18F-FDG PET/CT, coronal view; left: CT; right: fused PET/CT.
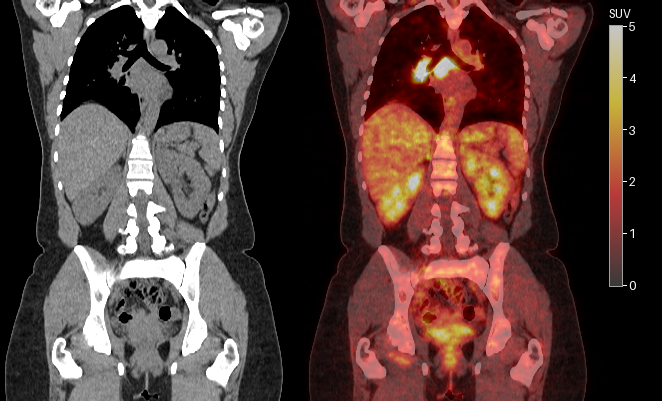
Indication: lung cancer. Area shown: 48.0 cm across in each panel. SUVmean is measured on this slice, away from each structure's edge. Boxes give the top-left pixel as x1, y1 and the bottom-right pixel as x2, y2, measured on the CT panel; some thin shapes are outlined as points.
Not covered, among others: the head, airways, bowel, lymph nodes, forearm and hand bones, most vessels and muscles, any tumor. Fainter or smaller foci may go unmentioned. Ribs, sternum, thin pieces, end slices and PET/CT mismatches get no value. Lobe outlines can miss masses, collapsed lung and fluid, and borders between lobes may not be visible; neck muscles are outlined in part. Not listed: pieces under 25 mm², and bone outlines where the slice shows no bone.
The plane lies in the middle of the trunk.
The left adrenal is at x1=157 y1=144 x2=159 y2=151. The right adrenal is at x1=119 y1=148 x2=125 y2=156. Left kidney x1=159 y1=150 x2=210 y2=216: mean SUV 3.1. Right kidney x1=72 y1=165 x2=120 y2=224: mean SUV 3.7. The liver is at x1=58 y1=105 x2=128 y2=200, mean SUV 2.5. Lower lobe of the left lung x1=155 y1=77 x2=219 y2=132: mean SUV 0.8. Lower lobe of the right lung, x1=61 y1=64 x2=139 y2=132, mean SUV 0.8. Middle lobe of the right lung: x1=85 y1=64 x2=109 y2=68. The upper lobe of the left lung is at x1=155 y1=7 x2=219 y2=85, mean SUV 0.7. Upper lobe of the right lung x1=71 y1=6 x2=142 y2=66: mean SUV 0.7. Pancreas at x1=180 y1=146 x2=192 y2=155. The spleen is at x1=190 y1=124 x2=220 y2=170, mean SUV 2.4. Stomach with its contents, x1=157 y1=124 x2=189 y2=141, mean SUV 2.6. Left atrium, x1=131 y1=75 x2=154 y2=91, mean SUV 1.7. The aorta is at x1=143 y1=96 x2=159 y2=132 and x1=153 y1=41 x2=166 y2=53, mean SUV 1.7. Pulmonary artery: x1=161 y1=56 x2=175 y2=65. Left gluteus maximus: x1=235 y1=294 x2=245 y2=336. The right gluteus maximus is at x1=47 y1=313 x2=51 y2=325. The left gluteus medius is at x1=200 y1=249 x2=238 y2=336, mean SUV 1.0. Right gluteus medius x1=47 y1=251 x2=83 y2=338: mean SUV 0.7. Left gluteus minimus at x1=205 y1=317 x2=214 y2=329. The right gluteus minimus is at outline 86,296 88,296 89,300 87,316 83,322 83,325 79,328 79,331 76,331 80,317 84,314 84,300. Left psoas muscle outline 155,172 170,199 170,205 172,207 168,203 159,200 159,197 155,194: mean SUV 0.9. The right psoas muscle is at x1=105 y1=171 x2=126 y2=233, mean SUV 1.2. Right iliacus muscle: x1=87 y1=247 x2=103 y2=265. Left iliac bone and acetabulum, x1=179 y1=242 x2=205 y2=355, mean SUV 1.7. Left ischiopubic ramus and ischium at x1=171 y1=362 x2=176 y2=374. Right iliac bone and acetabulum, x1=74 y1=245 x2=109 y2=355, mean SUV 1.5. The right ischiopubic ramus and ischium are at x1=117 y1=364 x2=122 y2=374. The sacrum is at x1=108 y1=255 x2=184 y2=288, mean SUV 2.0. Left clavicle, x1=213 y1=7 x2=244 y2=18, mean SUV 0.5. Right clavicle at x1=85 y1=0 x2=91 y2=3. The left femur is at x1=206 y1=339 x2=237 y2=385, mean SUV 1.2. The right femur is at x1=52 y1=337 x2=81 y2=378 and x1=84 y1=334 x2=95 y2=346, mean SUV 1.1. Left humerus x1=242 y1=17 x2=262 y2=38: mean SUV 1.0. Right humerus x1=36 y1=0 x2=59 y2=16: mean SUV 0.9. Left scapula, x1=223 y1=17 x2=248 y2=50 and x1=247 y1=7 x2=262 y2=20, mean SUV 1.4. Right scapula, x1=50 y1=0 x2=79 y2=27, mean SUV 1.3. Vertebrae (parts of 9 levels) x1=129 y1=0 x2=172 y2=12 and x1=141 y1=13 x2=158 y2=27 and x1=136 y1=135 x2=144 y2=138 and x1=129 y1=141 x2=151 y2=158 and x1=127 y1=161 x2=152 y2=177 and x1=127 y1=182 x2=151 y2=194 and x1=146 y1=201 x2=164 y2=228 and x1=127 y1=204 x2=136 y2=214 and x1=147 y1=217 x2=159 y2=243 and outline 129,219 131,221 131,226 133,229 135,227 138,227 138,231 134,237 131,237 131,234 128,231 126,233 118,231 118,229 125,230 127,228 127,221 and x1=117 y1=236 x2=136 y2=254 and x1=151 y1=236 x2=165 y2=250 and x1=166 y1=244 x2=172 y2=250: mean SUV 2.3. Right ribs at x1=110 y1=0 x2=129 y2=8 and x1=135 y1=9 x2=139 y2=16 and x1=87 y1=19 x2=94 y2=25 and x1=75 y1=37 x2=79 y2=44 and x1=68 y1=56 x2=72 y2=65 and x1=63 y1=75 x2=67 y2=83 and x1=60 y1=92 x2=64 y2=98 and x1=57 y1=105 x2=61 y2=115 and x1=55 y1=124 x2=58 y2=134 and x1=54 y1=152 x2=56 y2=160 and x1=58 y1=180 x2=61 y2=188. Left ribs at x1=173 y1=0 x2=187 y2=16 and x1=159 y1=9 x2=163 y2=16 and x1=204 y1=30 x2=211 y2=36 and x1=216 y1=47 x2=219 y2=53 and x1=220 y1=62 x2=222 y2=70 and x1=220 y1=77 x2=224 y2=83 and x1=220 y1=90 x2=224 y2=96 and x1=220 y1=101 x2=223 y2=110 and x1=218 y1=116 x2=220 y2=128 and x1=220 y1=141 x2=222 y2=151 and x1=223 y1=169 x2=224 y2=175 and x1=218 y1=191 x2=222 y2=198.
On PET there is increased uptake at x1=183 y1=201 x2=191 y2=211, x1=186 y1=169 x2=194 y2=177 and x1=189 y1=186 x2=197 y2=192, in or next to the left kidney (highest among them: peak above the display maximum of SUV 5). On PET there is increased uptake at x1=88 y1=187 x2=94 y2=196, x1=91 y1=201 x2=98 y2=209 and x1=103 y1=174 x2=114 y2=190, in or next to the right kidney (brightest of these: peak above the display maximum of SUV 5).
Focal uptake in the chest, near the midline, at x1=129 y1=56 x2=153 y2=70: peak above the display maximum of SUV 5. There is a focus of increased uptake in the right lung field, in or next to the lower lobe of the right lung (peak above the display maximum of SUV 5), at x1=109 y1=58 x2=125 y2=81.
Further areas of uptake in the abdomen or pelvis: x1=129 y1=330 x2=144 y2=338 and x1=160 y1=328 x2=164 y2=331; brightest of these: SUV up to 4.6 here.